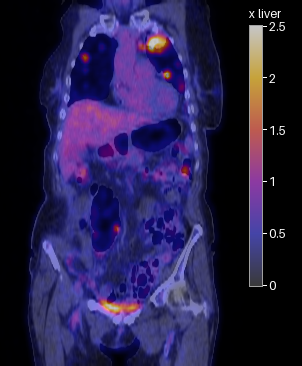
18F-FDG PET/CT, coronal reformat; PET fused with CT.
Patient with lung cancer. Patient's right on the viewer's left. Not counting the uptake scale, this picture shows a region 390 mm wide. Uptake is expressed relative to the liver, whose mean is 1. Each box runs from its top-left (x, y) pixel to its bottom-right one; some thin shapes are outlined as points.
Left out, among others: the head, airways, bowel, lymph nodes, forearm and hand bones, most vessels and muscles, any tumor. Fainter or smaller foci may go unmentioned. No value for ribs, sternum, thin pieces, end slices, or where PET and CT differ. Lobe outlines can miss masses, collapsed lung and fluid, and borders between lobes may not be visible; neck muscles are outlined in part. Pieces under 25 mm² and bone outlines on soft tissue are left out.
The plane lies in the front part of the trunk.
[{"structure": "urinary bladder", "location": "(105, 300) to (137, 312)", "uptake": "peak over 2.5 x liver, where the scale ends"}, {"structure": "gallbladder", "location": "(64, 144) to (87, 162)", "uptake": "mean uptake 0.9 times the liver's"}, {"structure": "liver", "location": "outline (75, 100) (96, 100) (97, 103) (102, 103) (103, 106) (116, 106) (117, 109) (124, 109) (125, 113) (149, 116) (151, 121) (141, 121) (132, 130) (127, 130) (126, 134) (117, 134) (116, 137) (111, 137) (106, 143) (68, 143) (63, 155) (68, 163) (76, 163) (76, 168) (67, 180) (64, 180) (59, 168) (58, 147) (62, 140) (64, 119) (67, 115) (68, 106) (74, 103)", "uptake": "here 1.0 times the whole liver's mean"}, {"structure": "right middle lobe", "location": "(68, 72) to (110, 102)", "uptake": "mean uptake 0.3 times the liver's"}, {"structure": "left upper lobe", "location": "(147, 41) to (184, 93)", "uptake": "mean uptake 0.4 times the liver's"}, {"structure": "right upper lobe", "location": "(73, 34) to (116, 74)", "uptake": "mean uptake 0.3 times the liver's away from the focus"}, {"structure": "pancreas", "location": "(123, 150) to (143, 162)"}, {"structure": "spleen", "location": "(185, 135) to (192, 152)"}, {"structure": "stomach", "location": "(111, 119) to (182, 152)", "uptake": "mean uptake 0.4 times the liver's"}, {"structure": "myocardium", "location": "(146, 81) to (178, 112)"}, {"structure": "right atrium", "location": "(110, 75) to (123, 99)", "uptake": "mean uptake 0.7 times the liver's"}, {"structure": "left ventricle", "location": "(154, 88) to (173, 108)", "uptake": "mean uptake 0.7 times the liver's"}, {"structure": "right ventricle", "location": "(122, 75) to (157, 115)", "uptake": "mean uptake 0.8 times the liver's"}, {"structure": "aorta", "location": "(114, 41) to (135, 83)", "uptake": "mean uptake 0.8 times the liver's"}, {"structure": "right external iliac or femoral artery", "location": "(75, 282) to (80, 287)"}, {"structure": "right femoral artery", "location": "(73, 313) to (76, 318)"}, {"structure": "left external iliac or femoral vein", "location": "(155, 275) to (159, 284)"}, {"structure": "right external iliac or femoral vein", "location": "(77, 288) to (82, 299)"}, {"structure": "pulmonary artery", "location": "(136, 59) to (152, 74)", "uptake": "mean uptake 0.8 times the liver's"}, {"structure": "left gluteus medius", "location": "(194, 238) to (209, 293)", "uptake": "mean uptake 0.3 times the liver's"}, {"structure": "left gluteus minimus", "location": "(187, 250) to (198, 293)"}, {"structure": "right gluteus minimus", "location": "(47, 257) to (52, 284)"}, {"structure": "left iliopsoas", "location": "(158, 257) to (178, 281) and (177, 313) to (188, 327)", "uptake": "mean uptake 0.3 times the liver's"}, {"structure": "right iliopsoas", "location": "(57, 266) to (76, 312)", "uptake": "mean uptake 0.3 times the liver's"}, {"structure": "left ilium and acetabulum", "location": "outline (193, 225) (200, 225) (201, 234) (190, 247) (183, 272) (184, 284) (179, 284) (178, 287) (173, 287) (172, 290) (169, 290) (165, 302) (161, 302) (160, 306) (155, 306) (154, 302) (150, 302) (150, 297) (173, 274) (190, 240)", "uptake": "mean uptake 0.5 times the liver's"}, {"structure": "left pubic bone", "location": "(122, 310) to (140, 324)"}, {"structure": "right pubic bone", "location": "outline (89, 300) (94, 300) (95, 303) (99, 303) (100, 307) (105, 307) (110, 313) (115, 313) (116, 316) (120, 316) (121, 321) (115, 324) (104, 312) (99, 312) (98, 309) (89, 309)"}, {"structure": "right ilium", "location": "(42, 241) to (58, 268)"}, {"structure": "left clavicle", "location": "(131, 13) to (148, 30)", "uptake": "mean uptake 0.4 times the liver's"}, {"structure": "right clavicle", "location": "(100, 16) to (116, 30)", "uptake": "mean uptake 0.3 times the liver's"}, {"structure": "left femur", "location": "(166, 285) to (206, 315)", "uptake": "mean uptake 0.2 times the liver's"}, {"structure": "right ribs", "location": "(89, 31) to (94, 37) and (80, 44) to (82, 49) and (72, 59) to (74, 68) and (67, 78) to (69, 87) and (65, 97) to (68, 102) and (60, 109) to (64, 118) and (58, 131) to (61, 140) and (53, 153) to (56, 159)"}, {"structure": "left ribs", "location": "(154, 22) to (159, 30) and (169, 38) to (173, 43) and (178, 56) to (181, 58) and (183, 69) to (187, 77) and (185, 91) to (188, 99) and (188, 106) to (193, 115) and (191, 125) to (195, 130) and (194, 144) to (197, 149) and (196, 160) to (198, 168)"}]
On PET there is increased uptake at (104, 303) to (119, 312) and (130, 307) to (132, 309), in or next to the urinary bladder (highest among them: peak over 2.5 x liver, where the scale ends).
Focal uptake in the chest, left of the midline, next to the left upper lobe, at (146, 34) to (168, 52): peak over 2.5 x liver, where the scale ends. There is a focus of increased uptake in the left lung field, in or next to the left upper lobe (peak over 2.5 x liver, where the scale ends), at (163, 72) to (170, 77). Focal uptake at the edge of the right upper lobe, at (83, 53) to (87, 62): peak uptake 1.9 times the liver's mean.